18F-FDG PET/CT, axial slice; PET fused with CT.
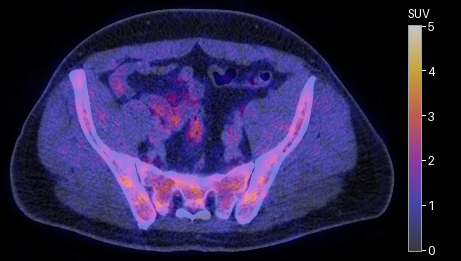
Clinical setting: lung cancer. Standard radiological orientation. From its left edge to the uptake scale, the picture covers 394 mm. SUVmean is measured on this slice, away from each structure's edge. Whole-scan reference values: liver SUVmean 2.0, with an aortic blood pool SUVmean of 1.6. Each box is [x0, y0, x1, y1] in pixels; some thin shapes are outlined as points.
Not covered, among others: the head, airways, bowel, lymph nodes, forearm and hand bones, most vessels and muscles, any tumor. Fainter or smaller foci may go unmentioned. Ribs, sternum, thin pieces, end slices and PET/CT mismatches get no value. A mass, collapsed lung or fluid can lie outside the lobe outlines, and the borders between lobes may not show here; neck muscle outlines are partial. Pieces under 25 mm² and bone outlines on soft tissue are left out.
Pelvis.
Left iliac artery at [234, 114, 241, 125]. Right iliac artery at [151, 117, 159, 125]. The left iliac vein is at [230, 124, 243, 145]. Right iliac vein: [150, 124, 164, 142]. The left deep back muscles are at [200, 220, 226, 231]. The right deep back muscles are at [160, 215, 187, 230], SUVmean about 0.7. The left gluteus maximus is at outline 327,181 336,181 340,190 324,204 266,227 256,225 260,215 277,201 304,194, SUVmean about 0.5. Right gluteus maximus [54, 181, 130, 227]: SUVmean about 0.5. Left gluteus medius outline 333,97 338,98 346,109 352,137 352,159 340,170 271,196 274,181 321,134: SUVmean about 0.9. The right gluteus medius is at outline 51,98 61,101 67,130 76,147 115,180 121,196 114,199 97,193 45,165 39,153 39,131 43,111, SUVmean about 0.9. Left gluteus minimus, outline 317,86 329,91 332,100 318,136 300,156 290,160 288,157 307,130 313,91, SUVmean about 1.1. The right gluteus minimus is at outline 65,86 72,91 79,128 96,157 83,150 68,130 62,94, SUVmean about 1.0. The left iliopsoas is at [242, 74, 306, 153], SUVmean about 1.0. Right iliopsoas, [90, 83, 149, 153], SUVmean about 1.1. The left ilium is at outline 310,77 315,79 306,130 276,169 252,219 240,224 236,208 250,185 254,170 251,164 285,136, SUVmean about 1.9. Right ilium outline 76,69 82,69 86,78 95,130 110,146 135,160 136,179 155,211 155,217 146,228 139,227 116,175 83,133 70,79 70,72: SUVmean about 1.9. Sacrum, [137, 163, 252, 220], SUVmean about 2.1.